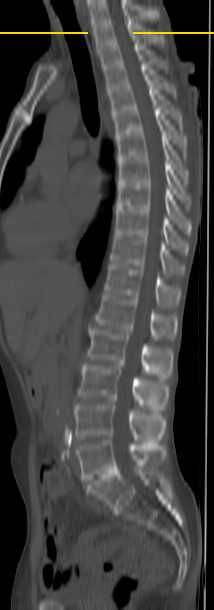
Sagittal CT along the spine; the yellow line, broken over the vertebra, marks the level of the next picture.
The line runs through the body of T2.
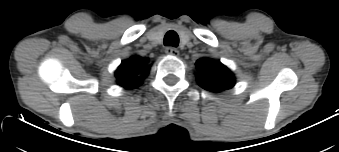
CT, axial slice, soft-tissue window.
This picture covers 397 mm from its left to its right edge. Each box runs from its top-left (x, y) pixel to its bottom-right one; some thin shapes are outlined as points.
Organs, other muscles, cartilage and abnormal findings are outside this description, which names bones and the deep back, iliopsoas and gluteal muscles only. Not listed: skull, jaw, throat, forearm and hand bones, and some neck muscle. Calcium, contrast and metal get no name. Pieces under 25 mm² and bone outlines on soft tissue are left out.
Structures:
T2 vertebra: (151, 56) to (188, 109)
Part of T3: (189, 90) to (198, 99)
Left 1st rib: (221, 57) to (235, 69)
Left 2nd rib: (234, 82) to (245, 93)
Right 1st rib: (109, 58) to (120, 72)
Right 2nd rib: (109, 86) to (122, 95)
Left clavicle: (195, 30) to (218, 46)
Right clavicle: (121, 25) to (144, 44)
Right humerus: (38, 58) to (66, 85)
Left scapula: outline (283, 68) (289, 68) (295, 73) (296, 84) (279, 95) (275, 123) (267, 128) (265, 124) (269, 110) (268, 101) (258, 98) (253, 103) (246, 103) (251, 93) (268, 85)
Right scapula: (48, 70) to (97, 95) and (59, 102) to (73, 125)
Left deep back muscles: (176, 94) to (198, 116)
Right deep back muscles: (141, 91) to (166, 113)